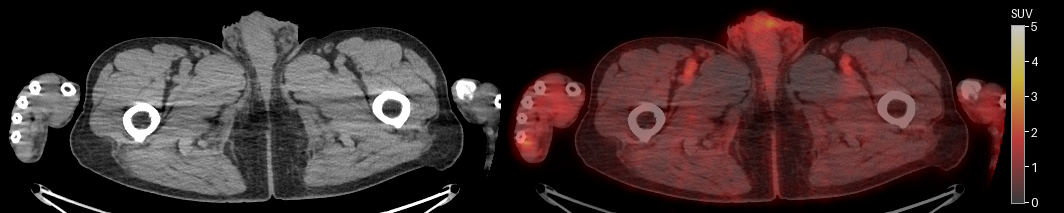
FDG PET/CT, transverse slice; CT on the left, PET fused with CT on the right.
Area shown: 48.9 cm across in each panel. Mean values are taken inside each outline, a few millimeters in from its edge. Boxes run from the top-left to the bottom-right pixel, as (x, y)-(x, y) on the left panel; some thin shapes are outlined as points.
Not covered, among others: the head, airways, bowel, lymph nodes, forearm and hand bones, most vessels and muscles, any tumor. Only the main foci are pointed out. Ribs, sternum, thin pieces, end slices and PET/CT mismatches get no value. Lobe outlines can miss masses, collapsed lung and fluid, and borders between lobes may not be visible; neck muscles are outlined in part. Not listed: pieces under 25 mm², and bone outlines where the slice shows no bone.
Upper thighs.
Left gluteus maximus, (307, 137)-(423, 184), SUVmean 0.7. Right gluteus maximus, (120, 150)-(239, 191), SUVmean 0.7. Left femur (372, 90)-(410, 127): SUVmean 0.6. The right femur is at (123, 102)-(159, 141), SUVmean 0.5.